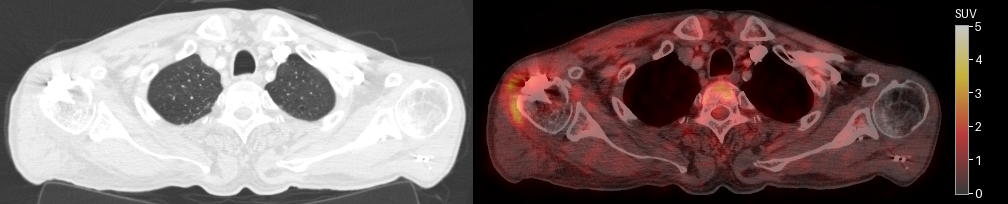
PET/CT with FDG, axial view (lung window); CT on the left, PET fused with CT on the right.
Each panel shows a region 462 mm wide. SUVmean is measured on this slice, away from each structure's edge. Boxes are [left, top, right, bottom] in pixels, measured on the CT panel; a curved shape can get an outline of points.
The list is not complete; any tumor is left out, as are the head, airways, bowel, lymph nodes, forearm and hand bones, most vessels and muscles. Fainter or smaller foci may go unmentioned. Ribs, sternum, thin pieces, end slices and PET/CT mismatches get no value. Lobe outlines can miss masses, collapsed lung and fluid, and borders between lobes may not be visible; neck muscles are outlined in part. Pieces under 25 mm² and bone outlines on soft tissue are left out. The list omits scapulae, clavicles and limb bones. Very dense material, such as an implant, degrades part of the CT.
The slice passes through the chest.
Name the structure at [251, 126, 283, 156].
Left deep back muscles, SUVmean 0.7.
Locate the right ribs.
At [176, 42, 195, 59] and [140, 65, 156, 81] and [218, 95, 223, 102] and [136, 99, 160, 124].
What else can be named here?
Left ribs: [296, 46, 321, 65] and [330, 75, 348, 96] and [262, 92, 278, 109] and [321, 112, 341, 130]
Vertebra: outline 228,91 256,94 263,113 276,117 278,122 254,125 244,141 235,128 213,122 224,113; SUVmean 1.2
Left upper lobe: [265, 54, 335, 121]; SUVmean 0.3
Right upper lobe: [148, 54, 223, 124]; SUVmean 0.3
Right deep back muscles: [202, 128, 240, 161]; SUVmean 0.7
There is a focus of increased uptake at the level of the chest, 20 cm right of the midline (peak SUV 3.0 in this picture), at [35, 100, 43, 121]. Focal uptake at the level of the chest, 20 cm right of the midline, at [32, 81, 37, 89]: peak SUV 2.9 in this picture.